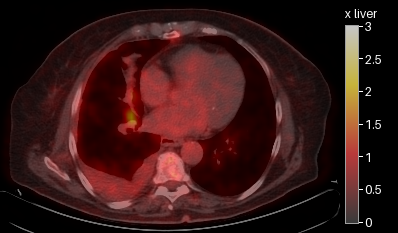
18F-FDG PET/CT, axial view; fused image.
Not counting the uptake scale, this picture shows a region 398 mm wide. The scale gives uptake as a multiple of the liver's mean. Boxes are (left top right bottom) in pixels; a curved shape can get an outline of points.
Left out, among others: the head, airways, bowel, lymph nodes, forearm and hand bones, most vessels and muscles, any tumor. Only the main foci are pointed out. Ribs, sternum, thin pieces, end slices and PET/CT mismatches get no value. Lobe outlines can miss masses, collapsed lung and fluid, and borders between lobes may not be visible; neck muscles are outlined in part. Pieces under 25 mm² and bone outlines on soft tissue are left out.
The slice passes through the chest.
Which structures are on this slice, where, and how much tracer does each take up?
Left lower lobe, (191 92 275 194), mean uptake 0.3 times the liver's. Right lower lobe, (78 112 160 177), mean uptake 0.4 times the liver's. The right middle lobe is at (80 40 153 120) and (132 72 142 116), mean uptake 0.4 times the liver's. Left upper lobe, outline 206,37 229,38 247,51 261,66 270,91 239,111 248,86 244,67 224,42 211,41, mean uptake 0.2 times the liver's. Myocardium: outline 218,56 228,56 240,65 244,75 244,91 230,119 213,128 207,123 218,118 235,95 237,80 233,69 221,62 199,88 189,88 186,85. The left atrium is at (149 104 206 135), mean uptake 0.9 times the liver's. Right atrium, (138 66 168 106), mean uptake 0.8 times the liver's. Left ventricle, (181 63 236 122), mean uptake 0.6 times the liver's. Right ventricle, (166 47 216 84), mean uptake 0.6 times the liver's. The aorta is at (181 142 202 165), mean uptake 0.8 times the liver's. The left deep back muscles are at (176 196 212 208), mean uptake 0.4 times the liver's. The right deep back muscles are at (136 197 167 212), mean uptake 0.4 times the liver's. Right scapula at (44 157 69 179). Sternum: (168 28 177 37). Vertebrae (parts of two levels) at (158 154 185 182) and (179 186 185 189) and (151 188 188 201). The right ribs are at (71 87 80 114) and (69 133 76 157) and (78 172 93 195) and (110 201 130 207). The left ribs are at (245 46 268 76) and (276 102 280 122) and (271 136 280 157) and (186 177 190 185) and (238 178 263 199).
A focus of increased uptake lies in the chest, right of the midline, next to the right middle lobe, at (127 110 136 124); peak uptake 2.0 times the liver's mean.